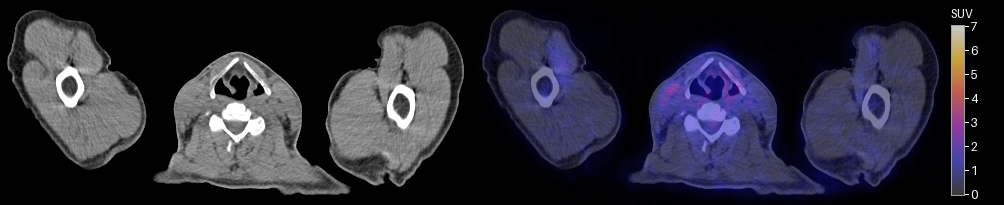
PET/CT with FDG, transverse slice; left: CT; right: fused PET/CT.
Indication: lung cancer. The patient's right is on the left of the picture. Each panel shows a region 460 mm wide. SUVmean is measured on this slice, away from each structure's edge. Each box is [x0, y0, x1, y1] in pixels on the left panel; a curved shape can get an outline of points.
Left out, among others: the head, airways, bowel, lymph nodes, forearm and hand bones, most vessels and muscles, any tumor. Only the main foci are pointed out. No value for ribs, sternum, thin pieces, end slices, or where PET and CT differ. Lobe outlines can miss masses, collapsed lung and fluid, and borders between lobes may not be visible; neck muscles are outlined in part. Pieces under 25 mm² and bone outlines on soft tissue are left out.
Middle of the neck.
Left humerus [387, 84, 414, 130]: mean SUV 0.7. Right humerus [56, 67, 83, 107]: mean SUV 0.8. Cervical vertebrae (parts of two levels), [226, 103, 244, 112] and [223, 110, 231, 119] and [240, 110, 250, 120] and outline 212,115 219,118 232,135 239,135 249,121 258,117 264,120 264,129 257,134 248,131 235,142 224,129 211,128 209,121, mean SUV 1.5.